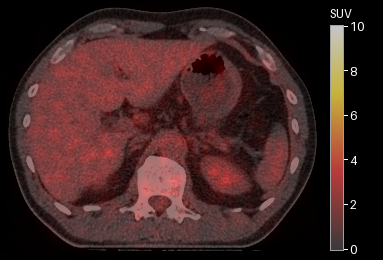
FDG PET/CT, axial slice; fused image.
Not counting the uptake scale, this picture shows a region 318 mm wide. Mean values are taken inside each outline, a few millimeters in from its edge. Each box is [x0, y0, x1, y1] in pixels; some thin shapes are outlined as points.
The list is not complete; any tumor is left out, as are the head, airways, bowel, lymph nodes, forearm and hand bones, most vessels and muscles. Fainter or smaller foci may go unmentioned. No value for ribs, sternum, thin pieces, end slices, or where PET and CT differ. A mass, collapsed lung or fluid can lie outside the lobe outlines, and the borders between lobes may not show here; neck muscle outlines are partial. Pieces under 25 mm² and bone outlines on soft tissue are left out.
Abdominal level.
The left adrenal gland is at [191, 136, 207, 152]. The right adrenal gland is at [126, 144, 140, 154]. Left kidney [200, 156, 250, 194]: SUVmean about 2.4. The right kidney is at [94, 180, 107, 189]. Liver [29, 36, 211, 200]: SUVmean about 1.9. The pancreas is at [214, 136, 223, 142]. Spleen [255, 126, 288, 189]: SUVmean about 1.6. Stomach [180, 49, 240, 125]: SUVmean about 1.2. Aorta [158, 132, 180, 155]: SUVmean about 1.9. The inferior vena cava is at [131, 133, 148, 143]. Portal and splenic vein at [114, 116, 134, 129] and [212, 141, 227, 149]. Left deep back muscles, [161, 212, 254, 240], SUVmean about 0.8. Right deep back muscles [72, 213, 153, 239]: SUVmean about 0.8. The right psoas is at [128, 181, 134, 194]. The vertebra is at [119, 157, 198, 222], SUVmean about 2.2. Right ribs: [52, 49, 63, 62] and [29, 84, 37, 95] and [24, 115, 30, 125] and [26, 156, 33, 171] and [55, 203, 70, 212] and [83, 206, 99, 211]. Left ribs at [263, 55, 274, 68] and [286, 90, 296, 103] and [292, 120, 297, 131] and [291, 158, 297, 171] and [260, 198, 273, 208].